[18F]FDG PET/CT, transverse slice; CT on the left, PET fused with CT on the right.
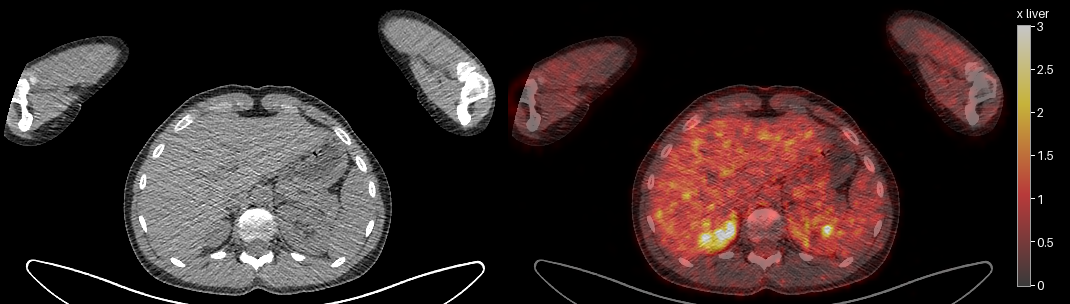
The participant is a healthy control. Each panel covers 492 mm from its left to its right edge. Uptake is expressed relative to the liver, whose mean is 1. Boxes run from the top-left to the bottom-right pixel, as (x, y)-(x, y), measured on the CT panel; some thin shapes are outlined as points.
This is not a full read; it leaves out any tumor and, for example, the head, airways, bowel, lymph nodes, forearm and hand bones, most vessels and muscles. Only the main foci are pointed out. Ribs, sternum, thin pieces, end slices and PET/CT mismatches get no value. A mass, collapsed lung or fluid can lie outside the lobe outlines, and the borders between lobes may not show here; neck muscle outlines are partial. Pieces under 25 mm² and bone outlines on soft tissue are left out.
Abdominal level.
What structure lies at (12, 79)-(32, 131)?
Right humerus, mean uptake 0.2 times the liver's.
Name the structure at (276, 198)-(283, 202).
Left adrenal gland.
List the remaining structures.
Left deep back muscles: (263, 258)-(327, 285); mean uptake 0.2 times the liver's
Vertebrae (parts of two levels): (240, 209)-(270, 221) and (243, 255)-(271, 268)
Liver: (143, 112)-(332, 259); mean uptake on this slice 1.1 times the whole liver's mean
Inferior vena cava: (226, 191)-(246, 206); mean uptake 0.9 times the liver's
Right adrenal gland: (227, 207)-(237, 217)
Right ribs: (175, 116)-(191, 129) and (154, 144)-(163, 157) and (140, 175)-(145, 188) and (140, 216)-(145, 231) and (212, 252)-(225, 258) and (171, 258)-(183, 266)
Left ribs: (335, 129)-(350, 143) and (357, 156)-(365, 171) and (369, 182)-(374, 195) and (366, 221)-(373, 235) and (291, 253)-(303, 260) and (332, 258)-(344, 266)
Left humerus: (457, 71)-(488, 124); mean uptake 0.2 times the liver's
Right deep back muscles: (189, 259)-(251, 285); mean uptake 0.3 times the liver's
Left kidney: (279, 206)-(326, 253)
Aorta: (253, 188)-(272, 205); mean uptake 0.8 times the liver's
Stomach: (290, 140)-(347, 194); mean uptake 0.6 times the liver's
Right kidney: (218, 226)-(226, 236)
Spleen: (324, 169)-(370, 257); mean uptake 0.9 times the liver's
Increased uptake in or close to the left kidney lies at (314, 225)-(323, 235); peak above 3 times the liver's mean, the top of the scale. On PET there is increased uptake at (192, 216)-(226, 248), in or next to the right kidney (peak above 3 times the liver's mean, the top of the scale).